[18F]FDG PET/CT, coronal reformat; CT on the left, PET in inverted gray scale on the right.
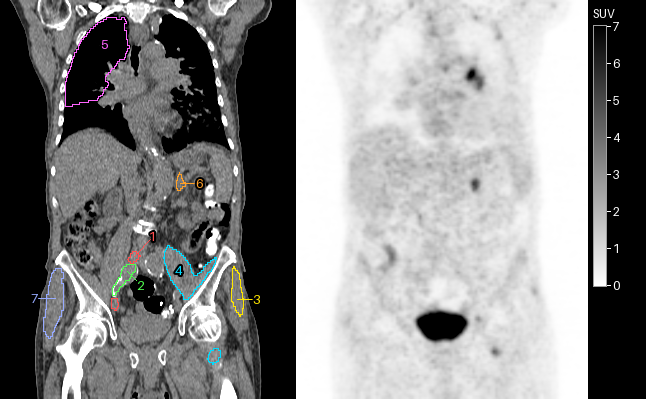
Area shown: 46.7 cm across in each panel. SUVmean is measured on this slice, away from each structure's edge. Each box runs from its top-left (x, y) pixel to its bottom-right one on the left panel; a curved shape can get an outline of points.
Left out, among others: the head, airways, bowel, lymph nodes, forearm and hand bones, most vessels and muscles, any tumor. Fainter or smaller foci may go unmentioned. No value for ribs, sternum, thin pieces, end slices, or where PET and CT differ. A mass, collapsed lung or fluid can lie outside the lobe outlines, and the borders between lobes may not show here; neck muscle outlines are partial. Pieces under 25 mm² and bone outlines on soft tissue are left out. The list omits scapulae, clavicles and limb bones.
The plane lies in the middle of the trunk.
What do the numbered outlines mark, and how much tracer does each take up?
1: right iliac or femoral vein, mean SUV 1.5, similar to the liver
2: right iliac or femoral artery, mean SUV 1.5, similar to the liver
3: left gluteus medius, mean SUV 1.1
4: left iliopsoas muscle, mean SUV 1.1
5: upper lobe of the right lung, mean SUV 0.5, well below the liver
6: left adrenal, no mean, as the focus overlaps it
7: right gluteus medius, mean SUV 1.0
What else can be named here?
Liver: (55, 129) to (127, 216) and (136, 154) to (140, 160); mean SUV 1.6
Lower lobe of the left lung: (161, 101) to (227, 151); mean SUV 1.1, below the liver
Lower lobe of the right lung: (62, 105) to (134, 149); mean SUV 0.6, well below the liver
Middle lobe of the right lung: (64, 101) to (111, 115)
Upper lobe of the left lung: (154, 15) to (216, 104); mean SUV 0.7, below the liver
Spleen: (191, 144) to (231, 201); mean SUV 1.6, similar to the liver
Stomach with its contents: (172, 150) to (202, 169); mean SUV 1.8, similar to the liver
Left atrium: (127, 97) to (157, 115); mean SUV 1.8, similar to the liver
Aorta: outline (137, 124) (141, 124) (150, 141) (153, 142) (157, 151) (164, 155) (171, 169) (171, 190) (165, 198) (153, 198) (156, 190) (154, 165) (137, 139) and (145, 43) to (164, 57); mean SUV 1.7, similar to the liver
Left iliac or femoral artery: (145, 255) to (163, 276) and (172, 290) to (179, 297); mean SUV 1.2, below the liver
Left iliac or femoral vein: (137, 257) to (145, 271) and (172, 298) to (181, 310)
IVC: (120, 150) to (140, 213) and (137, 238) to (144, 244); mean SUV 1.6, similar to the liver
Portal or splenic vein: (184, 169) to (201, 179)
Pulmonary artery: (109, 82) to (141, 100) and (151, 62) to (168, 78); mean SUV 1.4, similar to the liver
Left gluteus minimus: (217, 270) to (234, 321); mean SUV 0.8
Right gluteus minimus: (58, 275) to (77, 334); mean SUV 0.8
Right iliopsoas muscle: outline (123, 221) (125, 221) (129, 230) (129, 246) (118, 274) (108, 290) (108, 299) (103, 301) (76, 271) (76, 266) (97, 277) (100, 274) (100, 264) (109, 240); mean SUV 1.1
Left pelvic bone: outline (222, 245) (227, 245) (234, 253) (234, 261) (228, 263) (218, 277) (212, 300) (214, 310) (212, 312) (200, 312) (192, 319) (186, 319) (183, 322) (183, 334) (180, 334) (178, 331) (180, 311) (184, 303) (191, 299) (212, 271) (219, 258) and (158, 350) to (165, 364); mean SUV 1.3
Right pelvic bone: outline (62, 249) (66, 251) (75, 271) (105, 303) (116, 333) (114, 340) (111, 338) (108, 327) (105, 329) (94, 321) (78, 321) (76, 315) (79, 312) (79, 300) (75, 283) (69, 273) (55, 261) and (130, 352) to (136, 368); mean SUV 1.3
Vertebrae (parts of four levels): (150, 0) to (154, 1) and (112, 0) to (127, 3) and (127, 4) to (147, 21) and (150, 208) to (155, 211) and (139, 219) to (152, 224) and (133, 227) to (154, 235); mean SUV 1.8
Right ribs: outline (108, 6) (124, 7) (125, 12) (124, 10) (113, 10) (106, 16) (103, 16) (99, 20) (95, 21) (97, 15) and (76, 32) to (85, 44) and (66, 54) to (71, 63) and (62, 69) to (66, 78) and (60, 84) to (64, 93) and (60, 101) to (63, 110) and (59, 116) to (63, 126) and (56, 135) to (59, 145) and (51, 165) to (54, 173) and (52, 197) to (56, 205)
Left ribs: (149, 7) to (154, 12) and (168, 9) to (185, 20) and (196, 28) to (204, 35) and (207, 41) to (212, 50) and (212, 60) to (216, 66) and (216, 79) to (220, 85) and (217, 96) to (222, 106) and (221, 116) to (226, 125) and (228, 139) to (232, 147) and (233, 165) to (237, 175)
There is a focus of increased uptake in the chest, left of the midline, next to the upper lobe of the left lung (peak above the display maximum of SUV 7), at (168, 66) to (188, 91). A focus of increased uptake lies in the left adrenal, at (176, 180) to (181, 188); SUV up to 5.2 here. There is a focus of increased uptake in the chest, left of the midline (SUV up to 2.9 here), at (159, 92) to (166, 96).
There is also increased uptake at (120, 311) to (171, 342) (peak above the display maximum of SUV 7).